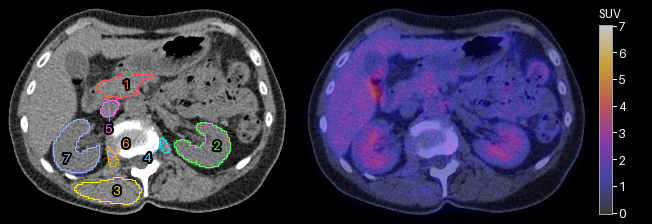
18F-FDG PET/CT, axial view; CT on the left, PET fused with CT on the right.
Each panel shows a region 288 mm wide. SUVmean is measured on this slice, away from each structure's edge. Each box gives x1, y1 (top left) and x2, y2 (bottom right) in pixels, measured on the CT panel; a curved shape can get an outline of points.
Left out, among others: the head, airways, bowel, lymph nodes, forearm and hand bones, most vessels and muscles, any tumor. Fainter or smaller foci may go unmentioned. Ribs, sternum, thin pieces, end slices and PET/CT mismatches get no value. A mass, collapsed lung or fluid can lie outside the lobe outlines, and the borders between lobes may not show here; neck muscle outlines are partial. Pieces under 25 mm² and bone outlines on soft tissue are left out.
Abdominal level.
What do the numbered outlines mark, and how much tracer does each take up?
1: pancreas, mean SUV 2.0, similar to the liver
2: left kidney, mean SUV 2.2, similar to the liver
3: right paraspinal muscles, mean SUV 0.9
4: left psoas muscle
5: IVC, mean SUV 1.3, below the liver
6: right psoas muscle
7: right kidney, mean SUV 2.4, above the liver
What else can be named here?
Gallbladder: x1=65 y1=51 x2=89 y2=78; mean SUV 1.4, below the liver
Liver: outline 85,30 98,31 102,39 166,39 147,52 115,58 108,58 101,52 89,56 78,50 66,53 65,70 70,77 65,85 76,101 75,113 56,134 45,153 39,155 30,133 31,97 43,68 57,48 74,34; mean SUV 2.0
Stomach with its contents: x1=117 y1=34 x2=210 y2=73; mean SUV 1.0, below the liver
Aorta: x1=123 y1=99 x2=146 y2=118; mean SUV 1.7, similar to the liver
Left paraspinal muscles: x1=151 y1=167 x2=209 y2=199; mean SUV 0.6
Vertebrae (parts of two levels): x1=111 y1=122 x2=138 y2=135 and outline 151,133 158,137 158,146 152,153 136,153 132,156 123,156 120,153 122,151 129,153 137,148 146,147 150,142 and x1=131 y1=163 x2=155 y2=196
Right ribs: x1=37 y1=53 x2=49 y2=66 and x1=28 y1=80 x2=35 y2=93 and x1=22 y1=116 x2=27 y2=130 and x1=40 y1=159 x2=52 y2=170 and x1=65 y1=173 x2=75 y2=178
Left ribs: x1=251 y1=51 x2=259 y2=64 and x1=260 y1=82 x2=266 y2=93 and x1=267 y1=113 x2=270 y2=124 and x1=237 y1=157 x2=249 y2=167